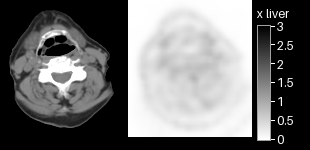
18F-FDG PET/CT, transverse slice; CT on the left, PET in inverted gray scale on the right.
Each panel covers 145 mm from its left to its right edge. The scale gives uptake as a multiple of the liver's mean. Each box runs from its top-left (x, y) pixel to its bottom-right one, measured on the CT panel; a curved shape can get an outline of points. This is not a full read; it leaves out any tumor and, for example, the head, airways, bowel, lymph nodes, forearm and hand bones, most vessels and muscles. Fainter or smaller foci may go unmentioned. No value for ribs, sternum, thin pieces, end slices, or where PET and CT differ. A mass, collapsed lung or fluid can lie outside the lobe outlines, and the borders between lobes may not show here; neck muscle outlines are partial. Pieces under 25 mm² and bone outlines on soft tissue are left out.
Middle of the neck.
On this slice:
- Cervical vertebrae (parts of two levels): (52, 56) to (65, 62) and (39, 59) to (85, 95)